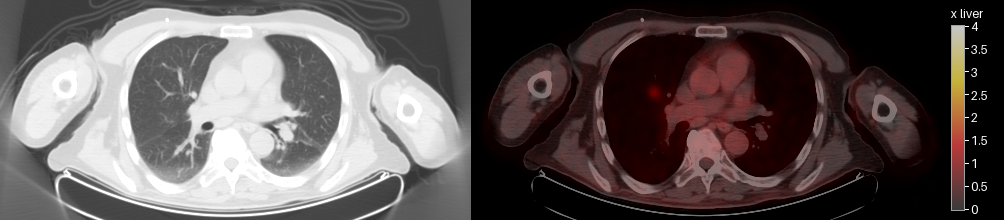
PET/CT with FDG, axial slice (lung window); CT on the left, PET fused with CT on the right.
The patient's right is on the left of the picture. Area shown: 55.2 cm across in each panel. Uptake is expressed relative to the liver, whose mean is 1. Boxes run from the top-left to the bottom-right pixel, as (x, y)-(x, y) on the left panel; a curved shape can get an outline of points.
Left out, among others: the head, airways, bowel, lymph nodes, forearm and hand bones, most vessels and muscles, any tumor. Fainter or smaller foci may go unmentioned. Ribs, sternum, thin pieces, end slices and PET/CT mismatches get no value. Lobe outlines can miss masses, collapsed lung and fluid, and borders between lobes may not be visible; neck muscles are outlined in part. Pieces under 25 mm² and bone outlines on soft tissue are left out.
Thoracic level.
Left lower lobe (260, 135)-(323, 176): mean uptake 0.3 times the liver's. Right lower lobe (137, 124)-(212, 184): mean uptake 0.3 times the liver's. The left upper lobe is at (265, 35)-(341, 151), mean uptake 0.2 times the liver's. Right upper lobe, (128, 35)-(227, 145), mean uptake 0.2 times the liver's. The aorta is at (215, 67)-(244, 94) and (250, 131)-(273, 155), mean uptake 0.7 times the liver's. Pulmonary artery (242, 55)-(270, 92) and (198, 96)-(246, 118) and (284, 131)-(291, 138): mean uptake 0.7 times the liver's. Left deep back muscles, (237, 177)-(268, 194), mean uptake 0.3 times the liver's. The right deep back muscles are at (196, 178)-(228, 196), mean uptake 0.3 times the liver's. Left humerus, (397, 94)-(420, 121), mean uptake 0.1 times the liver's. Right humerus, (53, 71)-(76, 97), mean uptake 0.2 times the liver's. Left scapula: (321, 164)-(347, 190). Right scapula: (114, 164)-(135, 190). The sternum is at (221, 25)-(251, 37). Vertebrae (parts of two levels): outline (223, 134) (231, 134) (243, 143) (243, 161) (260, 181) (244, 173) (234, 173) (239, 161) (228, 156) (222, 164) (229, 174) (220, 175) (205, 186) (201, 184) (206, 174) (218, 163) (214, 149) and (227, 175)-(237, 190). Right ribs at (135, 36)-(164, 61) and (121, 85)-(127, 109) and (123, 119)-(129, 136) and (127, 144)-(138, 164) and outline (211, 154) (217, 163) (197, 178) (197, 185) (177, 192) (163, 192) (148, 179) (152, 176) (166, 184) (186, 185) (206, 166). Left ribs at (310, 37)-(335, 63) and (341, 82)-(347, 103) and (338, 114)-(347, 136) and (320, 144)-(334, 169) and outline (248, 153) (270, 174) (281, 178) (301, 177) (302, 182) (296, 186) (282, 186) (263, 179) (248, 163).